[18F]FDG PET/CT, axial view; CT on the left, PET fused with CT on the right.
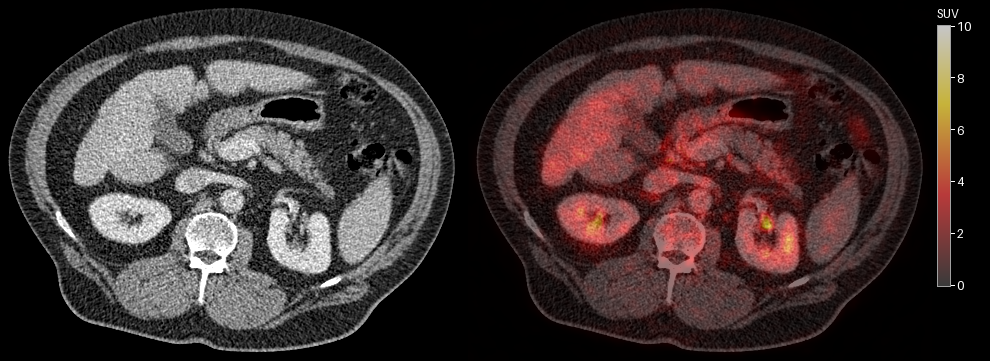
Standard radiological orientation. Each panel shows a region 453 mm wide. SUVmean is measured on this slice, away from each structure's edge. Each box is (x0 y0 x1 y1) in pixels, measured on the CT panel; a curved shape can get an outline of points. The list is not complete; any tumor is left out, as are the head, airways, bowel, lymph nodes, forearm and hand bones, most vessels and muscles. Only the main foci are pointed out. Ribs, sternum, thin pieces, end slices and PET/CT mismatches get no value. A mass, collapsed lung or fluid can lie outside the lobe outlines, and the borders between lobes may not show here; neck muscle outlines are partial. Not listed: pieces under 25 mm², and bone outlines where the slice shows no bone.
Abdomen.
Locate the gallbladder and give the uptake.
At (153 98 190 151); SUVmean 1.4.
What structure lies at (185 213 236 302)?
Vertebra, SUVmean 2.4.
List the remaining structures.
Right deep back muscles: (117 270 196 315); SUVmean 0.7
Liver: outline 219,59 278,65 304,73 313,81 300,88 278,91 261,91 247,86 235,94 225,94 210,86 206,98 197,98 183,111 174,111 166,101 156,97 153,99 156,120 152,122 150,148 163,153 169,164 163,174 153,180 134,183 120,180 108,169 93,185 77,185 73,172 79,144 99,115 102,104 125,82 148,70 172,69 177,65 189,67 196,81 203,79 207,82 205,72 208,65; SUVmean 2.1
Portal and splenic vein: (219 139 260 160) and (265 158 281 172); SUVmean 1.8
Right psoas: (171 224 183 251)
Left psoas: (236 230 250 263); SUVmean 1.4
Left rib: (322 275 341 286)
Left kidney: (267 209 330 272); SUVmean 3.0
Pancreas: outline 251,126 269,126 274,132 289,135 291,141 301,142 306,157 312,162 310,171 320,173 321,180 329,186 332,194 325,194 317,188 315,181 297,174 250,138 224,141 220,148 214,148 216,139 224,141; SUVmean 1.3
Aorta: (219 189 244 212); SUVmean 2.5
Inferior vena cava: (176 167 209 192); SUVmean 2.4
Spleen: (338 179 390 263); SUVmean 1.1
Right rib: (56 210 73 237)
Left deep back muscles: (208 278 280 328); SUVmean 0.7
Stomach: (216 95 324 131); SUVmean 1.1
Right kidney: (90 193 170 243); SUVmean 2.6
On PET there is increased uptake at (292 215 304 229), (295 250 301 257) and (314 231 325 254), in or next to the left kidney (brightest of these: peak SUV 7.6 in this picture). On PET there is increased uptake at (108 207 116 216) and (118 211 134 235), in or next to the right kidney (highest among them: peak SUV 6.3 in this picture).